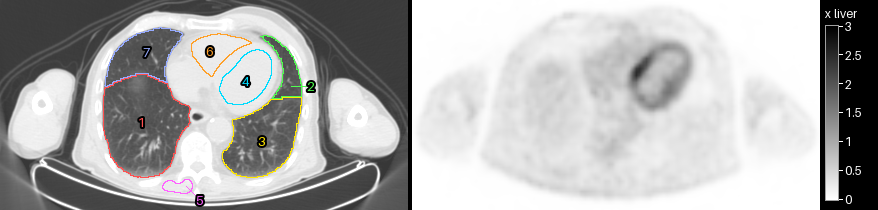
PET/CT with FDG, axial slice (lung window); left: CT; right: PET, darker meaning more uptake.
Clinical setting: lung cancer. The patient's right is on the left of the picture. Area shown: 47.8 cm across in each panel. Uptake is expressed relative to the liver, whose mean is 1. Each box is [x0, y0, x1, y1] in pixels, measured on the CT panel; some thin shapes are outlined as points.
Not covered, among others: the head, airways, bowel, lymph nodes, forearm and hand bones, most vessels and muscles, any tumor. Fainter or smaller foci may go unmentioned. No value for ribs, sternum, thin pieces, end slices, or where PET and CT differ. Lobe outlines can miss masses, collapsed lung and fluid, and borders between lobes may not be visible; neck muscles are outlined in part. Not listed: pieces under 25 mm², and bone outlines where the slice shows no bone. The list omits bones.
The slice passes through the chest.
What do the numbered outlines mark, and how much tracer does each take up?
1: right lower lobe, mean uptake 0.4 times the liver's
2: left upper lobe, mean uptake 0.2 times the liver's
3: left lower lobe, mean uptake 0.3 times the liver's
4: left ventricle, mean uptake 1.0 times the liver's
5: right deep back muscles, mean uptake 0.4 times the liver's
6: right ventricle, mean uptake 0.7 times the liver's
7: right middle lobe, mean uptake 0.3 times the liver's
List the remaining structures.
Myocardium: outline 252,43 266,45 273,50 278,62 277,78 263,103 252,110 236,112 227,104 247,104 266,88 272,75 270,55 259,48 247,51 221,77 218,89 213,76 230,55; peak uptake 2.5 times the liver's mean
Left atrium: [217, 94, 224, 101]
Right atrium: [166, 53, 211, 96]; mean uptake 0.7 times the liver's
Aorta: [206, 117, 231, 141]; mean uptake 0.6 times the liver's
Inferior vena cava: [178, 95, 198, 100]
Left deep back muscles: [200, 179, 240, 193]; mean uptake 0.3 times the liver's